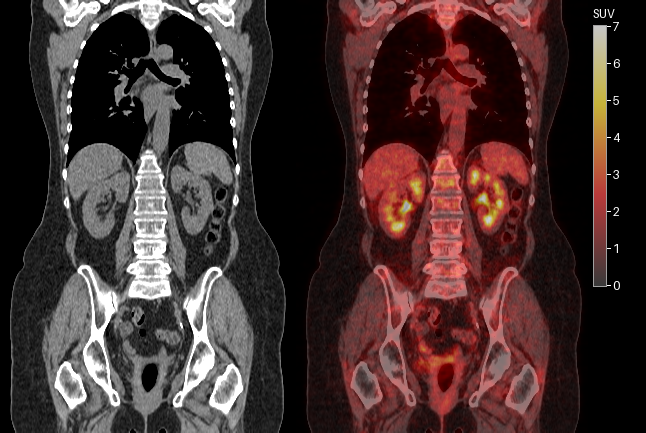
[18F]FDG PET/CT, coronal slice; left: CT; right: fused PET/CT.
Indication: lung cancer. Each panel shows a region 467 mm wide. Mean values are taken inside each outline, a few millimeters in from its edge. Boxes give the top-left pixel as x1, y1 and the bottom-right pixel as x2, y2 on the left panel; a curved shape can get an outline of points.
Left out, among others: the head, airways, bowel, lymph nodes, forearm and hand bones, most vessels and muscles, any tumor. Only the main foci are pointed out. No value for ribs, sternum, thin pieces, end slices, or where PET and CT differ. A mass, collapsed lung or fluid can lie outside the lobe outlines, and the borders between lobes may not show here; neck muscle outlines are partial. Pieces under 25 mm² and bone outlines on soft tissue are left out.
The plane lies in the middle of the trunk.
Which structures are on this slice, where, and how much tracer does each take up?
[{"structure": "left kidney", "location": "x1=171 y1=165 x2=212 y2=233", "uptake": "SUVmean about 3.5"}, {"structure": "right kidney", "location": "x1=82 y1=171 x2=128 y2=237", "uptake": "SUVmean about 3.2"}, {"structure": "liver", "location": "x1=68 y1=144 x2=122 y2=200", "uptake": "SUVmean about 2.4"}, {"structure": "left lower lobe", "location": "x1=169 y1=92 x2=234 y2=160", "uptake": "SUVmean about 0.6"}, {"structure": "right lower lobe", "location": "x1=66 y1=99 x2=145 y2=164", "uptake": "SUVmean about 0.5"}, {"structure": "right middle lobe", "location": "x1=71 y1=88 x2=114 y2=108", "uptake": "SUVmean about 0.4"}, {"structure": "left upper lobe", "location": "x1=157 y1=15 x2=229 y2=108", "uptake": "SUVmean about 0.5"}, {"structure": "right upper lobe", "location": "x1=72 y1=13 x2=148 y2=93", "uptake": "SUVmean about 0.5"}, {"structure": "spleen", "location": "x1=184 y1=142 x2=232 y2=183", "uptake": "SUVmean about 2.4"}, {"structure": "left atrium", "location": "x1=143 y1=88 x2=157 y2=108"}, {"structure": "aorta", "location": "x1=153 y1=101 x2=169 y2=153 and x1=157 y1=45 x2=172 y2=57", "uptake": "SUVmean about 1.8"}, {"structure": "pulmonary artery", "location": "x1=163 y1=64 x2=185 y2=80 and x1=120 y1=84 x2=126 y2=89", "uptake": "SUVmean about 1.6"}, {"structure": "right gluteus maximus", "location": "x1=46 y1=334 x2=50 y2=346"}, {"structure": "left gluteus medius", "location": "x1=209 y1=277 x2=248 y2=363", "uptake": "SUVmean about 1.0"}, {"structure": "right gluteus medius", "location": "x1=50 y1=272 x2=86 y2=368", "uptake": "SUVmean about 0.9"}, {"structure": "left gluteus minimus", "location": "outline 209,332 211,332 218,346 222,349 224,359 219,359 218,352 215,350 210,340"}, {"structure": "right gluteus minimus", "location": "outline 87,324 89,331 86,342 81,349 81,353 75,359 68,361 75,347 84,338 84,330"}, {"structure": "left psoas", "location": "x1=166 y1=199 x2=184 y2=273", "uptake": "SUVmean about 1.3"}, {"structure": "left iliacus", "location": "x1=192 y1=281 x2=198 y2=291"}, {"structure": "right psoas", "location": "x1=116 y1=201 x2=131 y2=265", "uptake": "SUVmean about 1.3"}, {"structure": "right iliacus", "location": "x1=99 y1=279 x2=106 y2=288"}, {"structure": "left ilium, acetabulum and ischium", "location": "outline 211,266 217,266 222,272 211,283 206,306 204,307 206,338 213,351 213,363 207,369 204,378 185,394 181,401 181,406 174,406 173,396 183,389 188,360 190,359 194,342 187,314 188,302 191,298 194,300 197,297 205,272", "uptake": "SUVmean about 1.2"}, {"structure": "right ilium, acetabulum and ischium", "location": "outline 80,264 89,266 99,291 110,292 111,294 112,312 102,332 102,346 108,364 110,385 118,397 116,406 111,404 108,394 101,385 94,381 84,363 84,347 91,335 92,306 87,281 78,271", "uptake": "SUVmean about 1.1"}, {"structure": "sacrum", "location": "x1=127 y1=279 x2=170 y2=299 and x1=115 y1=294 x2=119 y2=303", "uptake": "SUVmean about 1.7"}, {"structure": "right clavicle", "location": "x1=98 y1=0 x2=108 y2=3"}, {"structure": "left femur", "location": "x1=209 y1=364 x2=242 y2=413", "uptake": "SUVmean about 0.7"}, {"structure": "right femur", "location": "x1=55 y1=362 x2=85 y2=408", "uptake": "SUVmean about 0.6"}, {"structure": "left humerus", "location": "x1=218 y1=0 x2=234 y2=8", "uptake": "SUVmean about 0.9"}, {"structure": "right humerus", "location": "x1=59 y1=0 x2=78 y2=10", "uptake": "SUVmean about 0.6"}, {"structure": "left scapula", "location": "x1=198 y1=0 x2=233 y2=25", "uptake": "SUVmean about 1.4"}, {"structure": "right scapula", "location": "x1=63 y1=0 x2=99 y2=25", "uptake": "SUVmean about 1.1"}, {"structure": "vertebrae (parts of 10 levels)", "location": "x1=146 y1=0 x2=156 y2=1 and x1=140 y1=0 x2=161 y2=16 and x1=141 y1=15 x2=157 y2=29 and x1=146 y1=150 x2=150 y2=151 and x1=138 y1=156 x2=159 y2=171 and x1=135 y1=174 x2=164 y2=192 and x1=134 y1=197 x2=166 y2=213 and x1=134 y1=217 x2=165 y2=237 and x1=134 y1=240 x2=165 y2=258 and x1=127 y1=261 x2=170 y2=276", "uptake": "SUVmean about 2.4"}, {"structure": "right ribs", "location": "x1=112 y1=2 x2=134 y2=14 and x1=91 y1=24 x2=98 y2=31 and x1=80 y1=41 x2=84 y2=48 and x1=73 y1=60 x2=77 y2=68 and x1=70 y1=77 x2=73 y2=83 and x1=68 y1=90 x2=70 y2=96 and x1=66 y1=105 x2=70 y2=113 and x1=68 y1=124 x2=70 y2=132 and x1=65 y1=144 x2=67 y2=151 and x1=63 y1=169 x2=65 y2=179 and x1=64 y1=197 x2=67 y2=207"}, {"structure": "left ribs", "location": "x1=165 y1=4 x2=171 y2=8 and x1=177 y1=9 x2=193 y2=20 and x1=205 y1=26 x2=210 y2=33 and x1=215 y1=43 x2=220 y2=50 and x1=223 y1=58 x2=226 y2=65 and x1=225 y1=73 x2=229 y2=80 and x1=228 y1=88 x2=232 y2=95 and x1=230 y1=101 x2=232 y2=108 and x1=230 y1=118 x2=234 y2=126 and x1=233 y1=139 x2=236 y2=147 and x1=235 y1=163 x2=238 y2=173 and x1=233 y1=195 x2=237 y2=203"}]
On PET there is increased uptake at x1=175 y1=171 x2=182 y2=183, x1=180 y1=193 x2=192 y2=205 and x1=187 y1=210 x2=200 y2=226, in or next to the left kidney (brightest of these: peak over SUV 7, where the scale ends). Increased uptake in or close to the right kidney lies at x1=95 y1=221 x2=108 y2=231, x1=103 y1=201 x2=115 y2=215 and x1=115 y1=182 x2=124 y2=194; brightest of these: peak over SUV 7, where the scale ends.